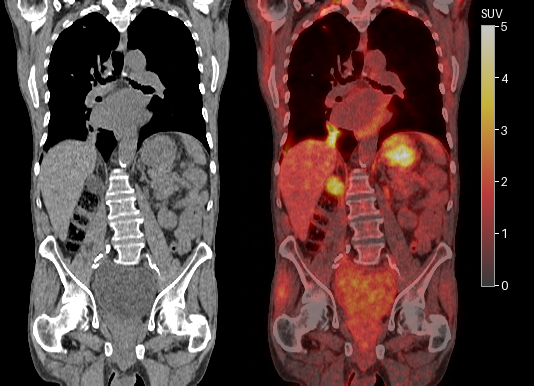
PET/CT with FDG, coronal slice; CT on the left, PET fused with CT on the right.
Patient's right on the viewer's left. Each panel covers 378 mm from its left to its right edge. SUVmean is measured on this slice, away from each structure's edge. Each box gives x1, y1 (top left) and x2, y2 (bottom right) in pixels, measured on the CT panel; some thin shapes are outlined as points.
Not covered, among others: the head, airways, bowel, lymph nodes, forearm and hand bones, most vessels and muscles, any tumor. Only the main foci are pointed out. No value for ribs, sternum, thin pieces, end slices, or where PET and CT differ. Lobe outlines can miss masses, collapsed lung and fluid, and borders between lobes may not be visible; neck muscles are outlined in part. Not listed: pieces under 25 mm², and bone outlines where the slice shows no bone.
The plane lies in the middle of the trunk.
The left adrenal gland is at x1=138 y1=161 x2=144 y2=173. The right adrenal gland is at x1=96 y1=161 x2=98 y2=170. The urinary bladder is at x1=98 y1=290 x2=150 y2=318, peak SUV 2.9 in this picture. Liver, x1=39 y1=141 x2=95 y2=239, SUVmean 1.8. Left lower lobe x1=138 y1=96 x2=208 y2=151: SUVmean 0.3, well below the liver. Right lower lobe x1=44 y1=105 x2=88 y2=149 and x1=96 y1=129 x2=115 y2=160: SUVmean 0.4, well below the liver. The right middle lobe is at x1=49 y1=90 x2=86 y2=110, SUVmean 0.3, well below the liver. The left upper lobe is at x1=127 y1=7 x2=200 y2=102, SUVmean 0.3, well below the liver. Right upper lobe, x1=48 y1=13 x2=118 y2=91, SUVmean 0.3, well below the liver. Pancreas at x1=150 y1=167 x2=169 y2=175. Spleen, x1=179 y1=133 x2=205 y2=164, SUVmean 1.6, similar to the liver. The stomach is at x1=140 y1=135 x2=175 y2=168, SUVmean 3.5; within 1 cm of its outline or inside it: peak above SUV 5, the top of the scale. Left atrium x1=96 y1=92 x2=139 y2=126: SUVmean 1.2, below the liver. Aorta, x1=118 y1=126 x2=137 y2=166 and x1=126 y1=51 x2=145 y2=70, SUVmean 1.1, below the liver. Left iliac artery: outline 146,253 149,253 153,261 155,262 155,265 158,268 159,276 149,265 148,259 145,256. Right iliac artery: outline 105,245 109,245 108,252 104,253 104,256 99,260 97,267 91,267 91,264 95,261 96,257. The left iliac vein is at x1=157 y1=277 x2=158 y2=286. The right iliac vein is at x1=90 y1=270 x2=92 y2=274. Pulmonary artery x1=138 y1=73 x2=164 y2=93 and x1=90 y1=82 x2=112 y2=96: SUVmean 1.0, below the liver. Left gluteus maximus x1=171 y1=364 x2=193 y2=385: SUVmean 0.6. Right gluteus maximus at x1=60 y1=365 x2=64 y2=368. Left gluteus medius, x1=199 y1=260 x2=212 y2=314, SUVmean 1.0. The right gluteus medius is at x1=32 y1=262 x2=48 y2=316, SUVmean 1.6. Left gluteus minimus x1=185 y1=270 x2=198 y2=314: SUVmean 0.7. Right gluteus minimus, x1=44 y1=260 x2=61 y2=314, SUVmean 0.8. The left iliopsoas is at outline 138,195 141,195 145,200 158,225 165,246 169,251 170,261 183,262 193,251 192,258 183,271 163,288 159,288 159,268 152,258 145,237 143,214 138,207, SUVmean 0.8. Right iliopsoas outline 101,204 104,208 106,233 100,250 90,262 88,280 86,284 82,284 76,275 63,263 59,251 70,260 79,254 80,245 89,223: SUVmean 0.9. The left ilium and acetabulum are at outline 201,242 209,247 211,256 201,261 190,275 183,292 183,308 181,310 168,308 161,314 154,316 153,329 150,331 148,322 154,300 162,290 168,287 184,271, SUVmean 0.7. Left inferior pubic (ischiopubic) ramus, x1=136 y1=345 x2=144 y2=359, SUVmean 0.6. Right ilium and acetabulum, outline 46,236 52,236 62,263 89,290 95,304 97,327 91,325 93,317 88,310 86,312 78,304 63,303 65,287 59,272 52,260 42,256 39,252 39,245, SUVmean 0.7. The right inferior pubic (ischiopubic) ramus is at x1=105 y1=343 x2=111 y2=355. Right clavicle at x1=63 y1=0 x2=73 y2=3. Left femur x1=158 y1=307 x2=210 y2=353: SUVmean 0.3. Right femur, x1=33 y1=302 x2=87 y2=351, SUVmean 0.3. The left humerus is at x1=193 y1=0 x2=212 y2=5. Right humerus, x1=18 y1=0 x2=47 y2=21, SUVmean 0.6. The left scapula is at x1=211 y1=56 x2=217 y2=91 and x1=193 y1=2 x2=208 y2=12, SUVmean 0.6. Right scapula, x1=28 y1=66 x2=37 y2=106 and x1=30 y1=17 x2=44 y2=33 and x1=54 y1=0 x2=59 y2=10, SUVmean 0.8. The vertebrae (parts of 8 levels) are at x1=102 y1=0 x2=111 y2=1 and x1=102 y1=0 x2=142 y2=18 and x1=112 y1=19 x2=128 y2=29 and x1=114 y1=169 x2=117 y2=171 and x1=107 y1=176 x2=132 y2=194 and x1=105 y1=197 x2=137 y2=218 and x1=110 y1=219 x2=142 y2=239 and x1=114 y1=244 x2=142 y2=263, SUVmean 1.2. Right ribs: x1=80 y1=6 x2=98 y2=16 and x1=107 y1=15 x2=109 y2=20 and x1=63 y1=21 x2=71 y2=27 and x1=51 y1=34 x2=57 y2=40 and x1=46 y1=47 x2=51 y2=51 and x1=44 y1=60 x2=48 y2=66 and x1=43 y1=75 x2=47 y2=83 and x1=45 y1=92 x2=48 y2=102 and x1=44 y1=112 x2=48 y2=125 and x1=40 y1=133 x2=45 y2=145 and x1=34 y1=163 x2=38 y2=175 and x1=37 y1=199 x2=40 y2=207. Left ribs at x1=141 y1=0 x2=153 y2=6 and x1=169 y1=11 x2=177 y2=16 and x1=131 y1=13 x2=134 y2=20 and x1=184 y1=21 x2=190 y2=27 and x1=191 y1=34 x2=197 y2=40 and x1=196 y1=47 x2=200 y2=55 and x1=198 y1=64 x2=201 y2=72 and x1=199 y1=84 x2=203 y2=93 and x1=201 y1=109 x2=207 y2=121 and x1=206 y1=133 x2=212 y2=147 and x1=211 y1=161 x2=215 y2=171 and x1=207 y1=200 x2=211 y2=209.
Focal uptake in the chest, right of the midline, next to the right lower lobe and the liver, at x1=87 y1=124 x2=100 y2=143: peak SUV 4.8 in this picture. A focus of increased uptake lies in the lower neck, right of the midline, at x1=94 y1=0 x2=98 y2=1; peak SUV 2.8 in this picture.
There is also increased uptake at x1=93 y1=182 x2=99 y2=192 (peak SUV 4.2 in this picture).